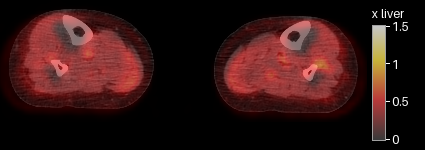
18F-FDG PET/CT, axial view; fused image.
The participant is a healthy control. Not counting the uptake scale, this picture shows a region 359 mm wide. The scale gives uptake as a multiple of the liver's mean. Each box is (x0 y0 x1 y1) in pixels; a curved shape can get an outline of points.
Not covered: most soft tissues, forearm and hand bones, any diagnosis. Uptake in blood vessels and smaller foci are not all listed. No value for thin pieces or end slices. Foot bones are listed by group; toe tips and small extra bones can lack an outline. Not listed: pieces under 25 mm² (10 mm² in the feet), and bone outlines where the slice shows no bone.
Lower legs.
| Structure | Location | Uptake |
|---|---|---|
| left fibula | (303 64 316 80) | - |
| right fibula | (51 59 67 75) | - |
| left tibia | (280 20 310 50) | mean uptake 0.2 times the liver's |
| right tibia | (62 15 92 45) | mean uptake 0.2 times the liver's |